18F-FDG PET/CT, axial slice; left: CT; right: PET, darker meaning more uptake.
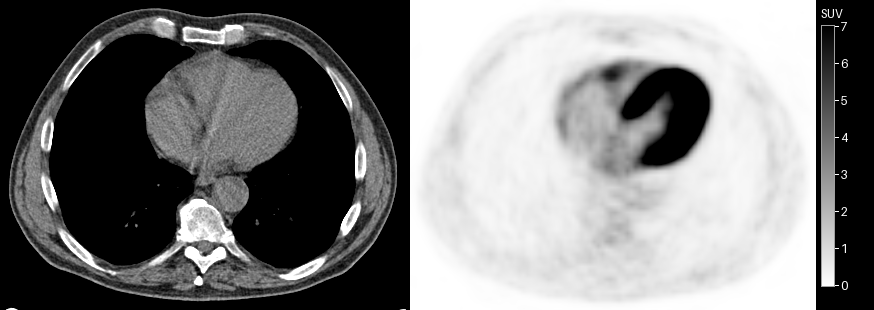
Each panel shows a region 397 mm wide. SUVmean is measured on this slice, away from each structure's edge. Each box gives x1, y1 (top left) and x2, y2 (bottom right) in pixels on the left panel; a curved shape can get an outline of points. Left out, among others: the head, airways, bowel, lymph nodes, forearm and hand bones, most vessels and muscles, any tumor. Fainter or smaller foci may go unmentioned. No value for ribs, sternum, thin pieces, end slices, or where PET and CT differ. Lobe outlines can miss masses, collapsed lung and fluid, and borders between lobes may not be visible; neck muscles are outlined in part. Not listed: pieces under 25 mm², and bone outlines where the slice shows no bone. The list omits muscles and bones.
The slice passes through the chest.
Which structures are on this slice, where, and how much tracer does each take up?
Left lower lobe, x1=233 y1=130 x2=353 y2=267, SUVmean 0.4. Right lower lobe x1=50 y1=83 x2=192 y2=264: SUVmean 0.4. The right middle lobe is at x1=71 y1=34 x2=192 y2=98, SUVmean 0.3. Left upper lobe outline 259,40 289,43 317,63 337,91 350,129 322,130 294,142 302,108 291,80 260,56 231,53 231,50: SUVmean 0.4. Myocardium, outline 262,70 278,71 290,80 297,91 298,118 289,141 280,152 266,161 247,166 237,157 267,147 284,127 288,100 281,85 273,79 261,79 232,106 212,113 208,111 237,83, above SUV 7, the top of the scale. The left atrium is at x1=188 y1=128 x2=236 y2=169, SUVmean 2.9. Right atrium x1=144 y1=77 x2=198 y2=158: SUVmean 2.3. The left ventricle is at x1=207 y1=80 x2=287 y2=156, above SUV 7, the top of the scale. Right ventricle x1=181 y1=56 x2=256 y2=110: SUVmean 3.9. The aorta is at x1=213 y1=176 x2=249 y2=212, SUVmean 1.6.